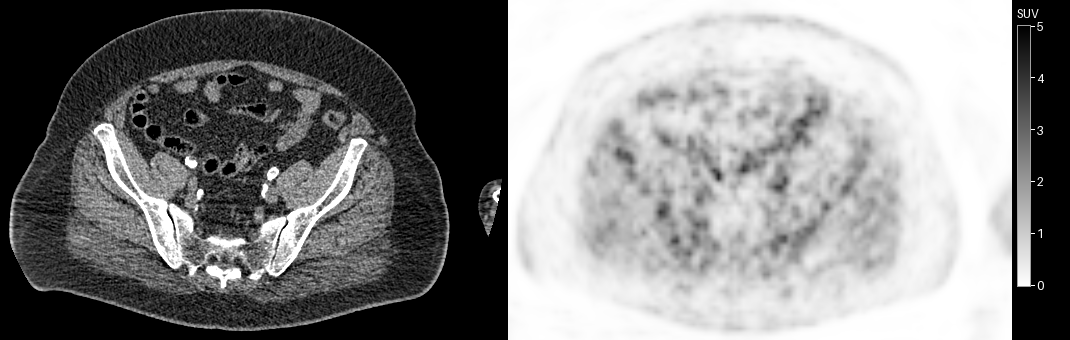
18F-FDG PET/CT, axial view; left: CT; right: PET, darker meaning more uptake.
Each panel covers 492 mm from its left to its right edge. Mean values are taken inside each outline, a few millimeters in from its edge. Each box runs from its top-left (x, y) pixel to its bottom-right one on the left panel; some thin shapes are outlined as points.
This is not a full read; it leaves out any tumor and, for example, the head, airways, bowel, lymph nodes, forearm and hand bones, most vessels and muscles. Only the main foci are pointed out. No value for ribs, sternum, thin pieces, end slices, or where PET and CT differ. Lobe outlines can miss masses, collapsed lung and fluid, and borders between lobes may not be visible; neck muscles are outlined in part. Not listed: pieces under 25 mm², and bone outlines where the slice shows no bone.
Pelvic level.
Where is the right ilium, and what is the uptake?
Outline (104, 123) (112, 126) (134, 180) (147, 193) (166, 202) (179, 252) (176, 267) (172, 267) (158, 252) (142, 208) (112, 175) (104, 147) (93, 133); SUVmean 2.2.
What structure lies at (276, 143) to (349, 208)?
Left iliopsoas, SUVmean 1.1.
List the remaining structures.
Left iliac vein: (266, 186) to (279, 202)
Right iliac artery: (186, 158) to (195, 166)
Right iliopsoas: (119, 138) to (185, 197); SUVmean 1.3
Right gluteus maximus: (67, 218) to (179, 289); SUVmean 1.1
Right deep back muscles: (190, 272) to (217, 289); SUVmean 0.7
Left gluteus maximus: (275, 247) to (386, 297); SUVmean 0.9
Sacrum: (170, 207) to (283, 286); SUVmean 1.8
Left ilium: outline (353, 138) (363, 139) (366, 146) (348, 191) (313, 223) (299, 251) (284, 270) (278, 275) (270, 273) (273, 252) (287, 224) (286, 217) (292, 211) (312, 204) (326, 190) (346, 162); SUVmean 2.0
Right iliac vein: (187, 176) to (197, 191)
Left deep back muscles: (233, 281) to (252, 291)
Right gluteus minimus: outline (92, 144) (97, 144) (106, 169) (131, 198) (132, 205) (116, 197) (99, 182) (90, 158); SUVmean 1.2
Left iliac artery: (267, 167) to (279, 178)
Left gluteus medius: (307, 163) to (391, 254); SUVmean 1.4
Left gluteus minimus: outline (364, 152) (371, 153) (374, 169) (362, 197) (345, 211) (324, 217) (352, 188) (355, 170); SUVmean 1.2
Right gluteus medius: (72, 163) to (149, 242); SUVmean 1.3